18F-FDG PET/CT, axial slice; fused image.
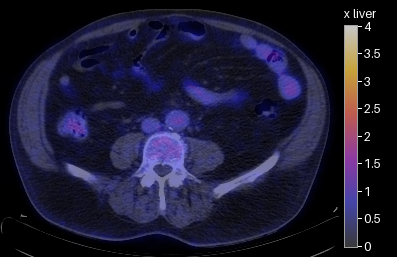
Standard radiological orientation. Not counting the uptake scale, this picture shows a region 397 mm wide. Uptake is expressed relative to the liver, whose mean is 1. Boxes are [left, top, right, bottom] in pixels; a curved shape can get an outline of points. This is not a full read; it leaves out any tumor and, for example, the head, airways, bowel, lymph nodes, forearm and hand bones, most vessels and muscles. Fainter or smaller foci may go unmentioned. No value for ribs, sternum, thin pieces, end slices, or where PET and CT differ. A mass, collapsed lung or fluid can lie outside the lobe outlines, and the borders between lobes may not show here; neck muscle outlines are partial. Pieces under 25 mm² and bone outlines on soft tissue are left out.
Lower abdomen, at the iliac crests.
[{"structure": "aorta", "location": "[165, 111, 189, 129]", "uptake": "mean uptake 1.0 times the liver's"}, {"structure": "inferior vena cava", "location": "[141, 117, 158, 132]"}, {"structure": "left deep back muscles", "location": "[167, 185, 213, 225]", "uptake": "mean uptake 0.3 times the liver's"}, {"structure": "right deep back muscles", "location": "[110, 184, 156, 220]", "uptake": "mean uptake 0.4 times the liver's"}, {"structure": "left psoas", "location": "[190, 140, 220, 172]", "uptake": "mean uptake 0.3 times the liver's"}, {"structure": "right psoas", "location": "[113, 134, 141, 167]", "uptake": "mean uptake 0.3 times the liver's"}, {"structure": "left ilium", "location": "outline 275,153 278,155 277,160 268,170 219,196 215,193 217,187 249,173"}, {"structure": "right ilium", "location": "[67, 165, 91, 180]"}, {"structure": "vertebrae (parts of two levels)", "location": "outline 156,134 176,134 179,137 184,147 182,165 198,180 185,177 177,183 171,177 166,178 162,187 163,208 160,207 158,181 150,177 142,185 142,178 134,175 143,161 146,142 and [145, 178, 153, 185] and [169, 179, 177, 185]", "uptake": "mean uptake 0.9 times the liver's"}]